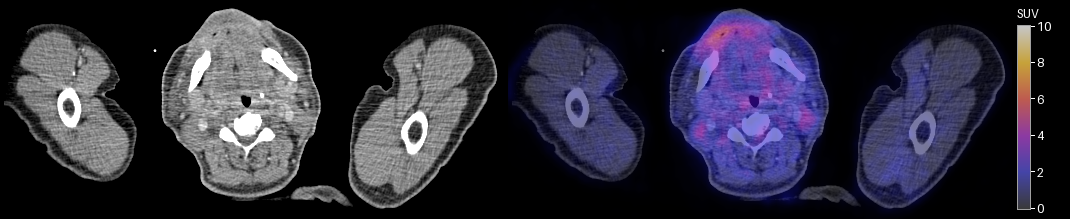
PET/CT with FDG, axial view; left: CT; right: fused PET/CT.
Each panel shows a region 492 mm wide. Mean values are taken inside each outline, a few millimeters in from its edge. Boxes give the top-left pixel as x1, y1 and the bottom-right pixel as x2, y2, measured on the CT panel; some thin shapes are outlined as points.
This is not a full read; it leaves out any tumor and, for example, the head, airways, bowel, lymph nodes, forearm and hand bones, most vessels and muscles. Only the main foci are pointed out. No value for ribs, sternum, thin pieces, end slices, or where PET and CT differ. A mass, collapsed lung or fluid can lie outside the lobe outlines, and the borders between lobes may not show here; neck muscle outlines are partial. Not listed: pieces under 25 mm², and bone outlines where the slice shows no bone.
Level of the middle cervical spine.
Left humerus x1=402 y1=111 x2=427 y2=155: mean SUV 0.9. Right humerus, x1=58 y1=87 x2=80 y2=128, mean SUV 1.0. The cervical vertebrae (parts of two levels) are at x1=235 y1=113 x2=259 y2=132 and x1=234 y1=121 x2=242 y2=134 and x1=220 y1=127 x2=233 y2=137 and x1=243 y1=127 x2=273 y2=154 and x1=223 y1=135 x2=234 y2=140.
Focal uptake at the level of the middle of the neck, over 4 cm in front of the spine, at x1=196 y1=25 x2=245 y2=50: SUV up to 5.6 here.